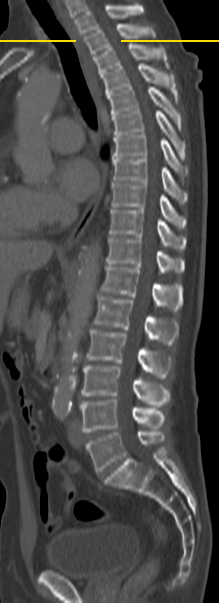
The yellow line on this side view shows where the following axial slice lies.
The line runs through the body of T2.
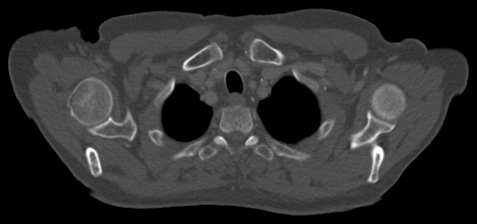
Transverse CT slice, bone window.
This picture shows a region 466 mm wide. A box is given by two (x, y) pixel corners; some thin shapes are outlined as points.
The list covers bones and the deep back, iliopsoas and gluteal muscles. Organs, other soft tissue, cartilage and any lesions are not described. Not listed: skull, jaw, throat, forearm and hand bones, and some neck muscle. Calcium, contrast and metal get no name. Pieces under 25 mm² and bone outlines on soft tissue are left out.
T2 vertebra: (219, 106)-(252, 132). Part of T3 at (255, 144)-(272, 159) and (199, 146)-(217, 159) and (245, 137)-(257, 145) and (215, 137)-(226, 145). Left 1st rib: (293, 69)-(318, 89). The left 2nd rib is at (318, 120)-(334, 139). Left 3rd rib: (271, 143)-(308, 159). Right 1st rib at (155, 78)-(174, 106). Right 2nd rib: (148, 129)-(161, 145). Right 3rd rib at (175, 141)-(201, 157). The left clavicle is at (248, 39)-(285, 65). The right clavicle is at (180, 44)-(221, 71). Left humerus: (369, 82)-(406, 122). The right humerus is at (66, 77)-(113, 128). Left scapula: outline (368, 111) (381, 120) (395, 123) (390, 131) (376, 139) (385, 157) (374, 182) (368, 180) (372, 163) (370, 148) (352, 148) (349, 139) (352, 132) (366, 123). The right scapula is at (87, 110)-(137, 139) and (84, 147)-(101, 175). Left deep back muscles at (242, 154)-(275, 180). Right deep back muscles at (198, 152)-(232, 179).